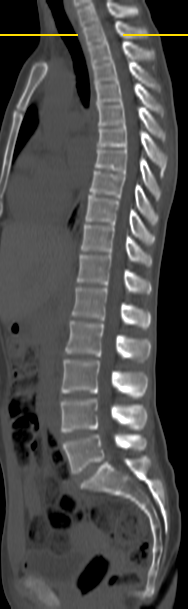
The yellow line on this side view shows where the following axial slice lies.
The line runs through the body of T2.
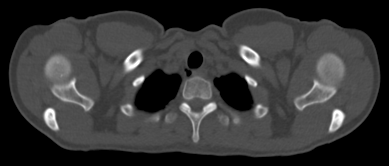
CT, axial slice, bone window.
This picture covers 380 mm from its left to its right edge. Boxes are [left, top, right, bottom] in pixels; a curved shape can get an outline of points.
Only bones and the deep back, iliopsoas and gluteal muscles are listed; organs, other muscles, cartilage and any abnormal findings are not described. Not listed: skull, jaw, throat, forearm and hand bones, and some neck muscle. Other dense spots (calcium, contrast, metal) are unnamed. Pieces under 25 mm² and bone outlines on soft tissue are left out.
T2 at [182, 76, 211, 98] and outline 179,105 192,112 200,112 205,105 209,107 215,105 215,109 204,115 198,124 197,141 193,141 192,121 179,109. Part of T3 at [165, 113, 175, 121] and [218, 115, 228, 123] and [181, 102, 189, 108]. The left rib 1 is at [245, 76, 257, 86]. Left rib 2: [255, 104, 266, 117]. The left rib 3 is at [230, 113, 240, 123]. The right rib 1 is at [133, 76, 144, 86]. Right rib 2: [121, 104, 134, 115]. The right rib 3 is at [150, 115, 159, 120]. Left clavicle at [238, 44, 261, 68]. The right clavicle is at [122, 48, 144, 74]. Left humerus: [314, 52, 346, 84]. The right humerus is at [43, 53, 73, 83]. The left scapula is at [294, 76, 340, 110] and [329, 108, 345, 132]. The right scapula is at [48, 75, 93, 110] and [42, 107, 58, 130]. Left paraspinal muscles at [201, 116, 226, 140]. The right paraspinal muscles are at [162, 116, 191, 137].